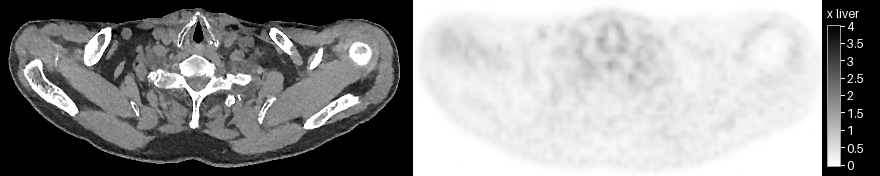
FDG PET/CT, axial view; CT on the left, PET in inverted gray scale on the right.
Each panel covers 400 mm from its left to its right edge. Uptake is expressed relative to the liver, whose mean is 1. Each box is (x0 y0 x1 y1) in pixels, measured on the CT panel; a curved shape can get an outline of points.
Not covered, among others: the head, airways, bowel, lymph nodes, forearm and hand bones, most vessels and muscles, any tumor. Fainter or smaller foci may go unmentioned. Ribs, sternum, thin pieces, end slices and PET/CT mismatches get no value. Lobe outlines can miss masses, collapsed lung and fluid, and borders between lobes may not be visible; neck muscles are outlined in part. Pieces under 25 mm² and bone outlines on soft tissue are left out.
Level of the thoracic inlet.
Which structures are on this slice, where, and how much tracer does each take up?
On this slice:
- Right thyroid lobe: (174 32 176 44)
- Left deep back muscles: (203 101 227 128); mean uptake 0.3 times the liver's
- Right deep back muscles: (162 93 187 123); mean uptake 0.3 times the liver's
- Left clavicle: (267 26 291 53)
- Right clavicle: (74 25 113 65); mean uptake 0.3 times the liver's
- Left humerus: (346 37 374 71); mean uptake 0.1 times the liver's
- Left scapula: outline 343,95 351,95 354,104 333,113 319,127 304,130 304,123 309,118 and (307 46 329 73); mean uptake 0.3 times the liver's
- Right scapula: outline 35,46 44,46 48,52 41,66 42,76 67,95 78,108 78,116 46,101 29,87 26,72 31,62 29,54; mean uptake 0.3 times the liver's
- Vertebrae (parts of three levels): (180 56 214 74) and (181 69 188 76) and outline 160,71 182,75 185,84 194,92 202,91 211,81 204,72 213,71 217,79 226,80 230,85 203,99 197,127 192,128 189,125 192,119 191,97 183,88 155,85 and (223 94 234 105); mean uptake 0.7 times the liver's
- Right rib: (148 71 160 80)
- Left rib: (225 73 250 85)